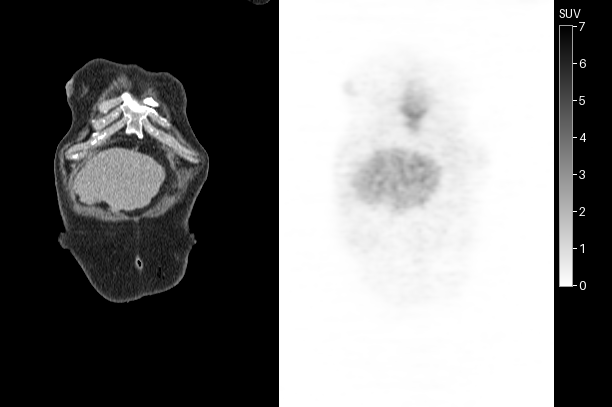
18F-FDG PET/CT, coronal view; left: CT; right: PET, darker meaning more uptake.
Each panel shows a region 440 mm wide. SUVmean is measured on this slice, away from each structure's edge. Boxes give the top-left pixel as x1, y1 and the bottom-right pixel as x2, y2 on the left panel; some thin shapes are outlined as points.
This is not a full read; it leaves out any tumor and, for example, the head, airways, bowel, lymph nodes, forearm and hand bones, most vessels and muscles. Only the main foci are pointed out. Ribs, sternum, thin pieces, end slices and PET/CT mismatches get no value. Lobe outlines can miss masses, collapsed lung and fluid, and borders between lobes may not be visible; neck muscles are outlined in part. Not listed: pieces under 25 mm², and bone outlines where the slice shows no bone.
The plane lies in the front part of the trunk.
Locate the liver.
At x1=74 y1=146 x2=164 y2=211.
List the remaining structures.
Sternum: x1=121 y1=92 x2=147 y2=136